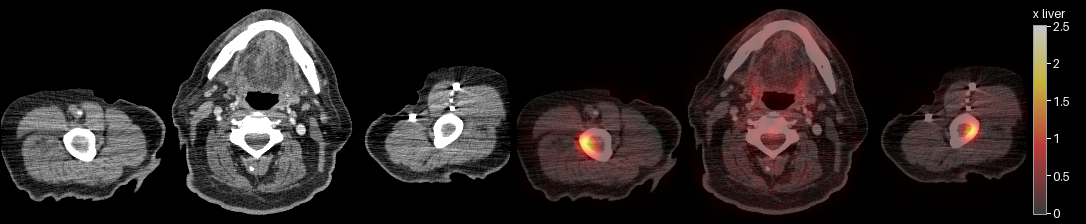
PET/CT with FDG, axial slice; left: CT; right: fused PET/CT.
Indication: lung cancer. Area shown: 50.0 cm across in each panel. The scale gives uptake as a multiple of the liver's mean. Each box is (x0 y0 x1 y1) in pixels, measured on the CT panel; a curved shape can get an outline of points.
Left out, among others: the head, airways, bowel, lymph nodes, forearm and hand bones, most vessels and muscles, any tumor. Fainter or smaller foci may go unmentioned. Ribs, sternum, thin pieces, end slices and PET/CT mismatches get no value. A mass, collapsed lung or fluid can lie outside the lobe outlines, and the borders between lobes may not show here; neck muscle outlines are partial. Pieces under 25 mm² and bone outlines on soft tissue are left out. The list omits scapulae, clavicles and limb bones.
Level of the upper cervical spine.
[{"structure": "cervical vertebra", "location": "(231 117 282 156)"}]
A focus of increased uptake lies in the right arm or shoulder, at (64 137 77 150); peak uptake 1.9 times the liver's mean. There is a focus of increased uptake in the left arm or shoulder (peak uptake 1.8 times the liver's mean), at (450 125 459 136).